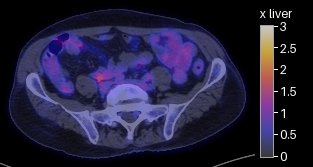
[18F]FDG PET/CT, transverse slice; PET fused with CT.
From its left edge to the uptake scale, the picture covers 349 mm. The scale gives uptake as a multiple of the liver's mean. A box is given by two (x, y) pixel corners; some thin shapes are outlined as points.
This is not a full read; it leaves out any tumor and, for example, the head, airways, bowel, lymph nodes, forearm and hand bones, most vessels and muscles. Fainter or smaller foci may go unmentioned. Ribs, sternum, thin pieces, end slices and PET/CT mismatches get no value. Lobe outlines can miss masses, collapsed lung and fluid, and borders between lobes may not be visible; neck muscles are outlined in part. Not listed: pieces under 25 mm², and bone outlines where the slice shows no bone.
The slice passes through the pelvis.
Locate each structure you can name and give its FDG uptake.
| Structure | Location | Uptake |
|---|---|---|
| left iliac artery | (142, 74)-(149, 80) | - |
| right iliac artery | (115, 75)-(123, 79) | - |
| left iliac vein | (129, 79)-(149, 90) | - |
| right iliac vein | (99, 81)-(109, 94) | - |
| left deep back muscles | (136, 126)-(161, 144) | mean uptake 0.2 times the liver's |
| right deep back muscles | (100, 127)-(126, 146) | mean uptake 0.2 times the liver's |
| left gluteus medius | outline (219, 80) (222, 80) (220, 97) (197, 118) (182, 128) (177, 128) (177, 121) (189, 105) | mean uptake 0.2 times the liver's |
| right gluteus medius | outline (29, 93) (69, 115) (82, 127) (84, 133) (81, 134) (55, 120) (43, 117) (32, 106) (28, 97) | mean uptake 0.2 times the liver's |
| left psoas | (150, 67)-(170, 88) | mean uptake 0.2 times the liver's |
| left iliacus | outline (208, 69) (205, 83) (191, 96) (182, 101) (172, 101) (168, 98) (174, 93) (184, 93) (191, 89) (205, 76) | - |
| right psoas | (76, 76)-(96, 95) | mean uptake 0.2 times the liver's |
| right iliacus | outline (50, 93) (63, 99) (78, 101) (85, 107) (81, 109) (70, 108) (54, 99) | mean uptake 0.2 times the liver's |
| left ilium | outline (215, 57) (221, 59) (224, 73) (215, 83) (200, 91) (186, 105) (175, 120) (171, 137) (166, 140) (163, 130) (170, 104) (186, 102) (205, 85) (210, 74) (212, 59) | mean uptake 0.4 times the liver's |
| right ilium | outline (32, 71) (37, 74) (42, 89) (52, 99) (72, 111) (86, 110) (89, 113) (98, 135) (95, 144) (90, 140) (82, 125) (69, 112) (59, 104) (36, 95) (27, 86) (26, 79) | mean uptake 0.4 times the liver's |
| sacrum | (91, 101)-(167, 136) | mean uptake 0.4 times the liver's |
| vertebra | (107, 85)-(147, 103) | mean uptake 0.5 times the liver's |